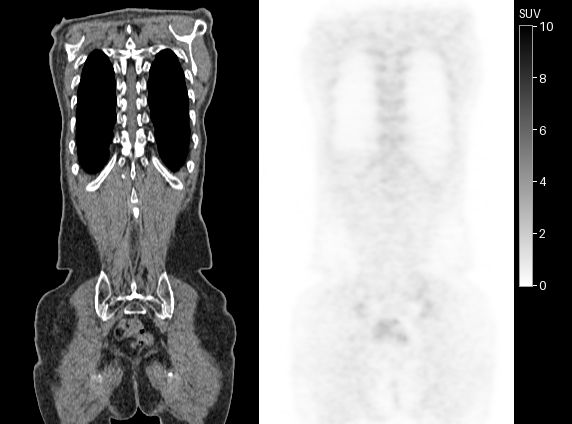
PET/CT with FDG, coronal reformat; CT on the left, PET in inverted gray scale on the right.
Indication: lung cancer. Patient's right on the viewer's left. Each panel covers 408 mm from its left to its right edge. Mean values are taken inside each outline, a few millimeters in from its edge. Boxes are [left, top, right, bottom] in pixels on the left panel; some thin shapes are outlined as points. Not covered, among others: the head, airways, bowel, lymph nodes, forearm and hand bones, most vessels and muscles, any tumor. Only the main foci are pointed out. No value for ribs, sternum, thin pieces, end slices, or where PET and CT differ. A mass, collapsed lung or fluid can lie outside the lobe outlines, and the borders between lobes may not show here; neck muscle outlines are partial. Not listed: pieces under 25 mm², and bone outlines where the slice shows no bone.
The plane lies in the back part of the trunk.
| Structure | Location | Uptake |
|---|---|---|
| lower lobe of the left lung | [147, 49, 189, 170] | mean SUV 0.3 |
| lower lobe of the right lung | [76, 51, 115, 172] | mean SUV 0.3 |
| left paraspinal muscles | [136, 165, 176, 292] and [132, 26, 149, 48] | mean SUV 0.8 |
| right paraspinal muscles | [84, 167, 130, 295] and [109, 24, 126, 48] | mean SUV 0.8 |
| left gluteus maximus | [163, 280, 216, 417] and [149, 366, 161, 384] | mean SUV 0.7 |
| right gluteus maximus | [58, 278, 117, 421] | mean SUV 0.8 |
| left iliac bone | [157, 272, 172, 316] | mean SUV 1.4 |
| left ischium | [168, 373, 170, 376] | - |
| right iliac bone | [95, 270, 109, 314] | mean SUV 0.9 |
| right ischium | [98, 375, 100, 382] | - |
| sacrum | outline 132,283 134,283 135,292 138,295 153,296 162,304 164,318 157,316 152,307 147,303 143,303 144,312 124,312 124,306 120,305 111,313 109,318 103,320 106,304 109,305 110,298 130,295 | mean SUV 0.7 |
| left scapula | outline 196,21 203,21 205,24 205,29 203,33 199,33 191,41 190,52 195,66 195,72 193,72 189,53 189,45 183,40 177,40 171,33 170,26 176,36 188,36 192,33 | mean SUV 1.1 |
| right scapula | [66, 38, 83, 59] | - |
| vertebrae (parts of 11 levels) | [127, 26, 130, 33] and [126, 38, 134, 48] and [113, 49, 149, 61] and [136, 60, 141, 72] and [121, 62, 125, 74] and [120, 83, 125, 95] and [136, 83, 139, 95] and [121, 99, 125, 112] and [136, 99, 139, 110] and [137, 114, 141, 125] and [123, 116, 125, 127] and [135, 129, 144, 155] and [121, 131, 130, 153] and [118, 158, 123, 166] and [140, 158, 147, 164] and [131, 163, 134, 177] and [131, 188, 137, 202] and [133, 206, 137, 217] | mean SUV 1.6 |
| right ribs | [104, 49, 113, 55] and [74, 56, 84, 68] and [113, 62, 119, 72] and [71, 75, 79, 89] and [117, 79, 120, 89] and [117, 94, 120, 106] and [71, 96, 76, 108] and [117, 113, 120, 123] and [70, 118, 74, 132] and [113, 135, 119, 142] and [69, 141, 73, 153] and outline 113,156 115,156 114,162 109,172 98,184 98,187 94,190 87,190 86,186 95,181 and [72, 163, 77, 173] | - |
| left ribs | [148, 45, 164, 53] and [174, 49, 186, 61] and [142, 62, 149, 70] and [185, 71, 191, 82] and [141, 79, 145, 89] and [189, 90, 193, 102] and [141, 96, 145, 106] and [190, 111, 194, 125] and [142, 113, 147, 123] and [192, 133, 197, 147] and [148, 133, 153, 140] and outline 153,156 158,159 158,162 169,174 179,180 182,187 172,187 165,176 154,166 and [187, 161, 193, 172] | - |